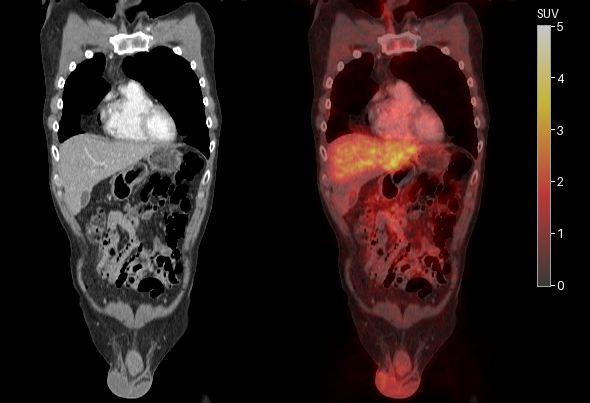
[18F]FDG PET/CT, coronal view; CT on the left, PET fused with CT on the right.
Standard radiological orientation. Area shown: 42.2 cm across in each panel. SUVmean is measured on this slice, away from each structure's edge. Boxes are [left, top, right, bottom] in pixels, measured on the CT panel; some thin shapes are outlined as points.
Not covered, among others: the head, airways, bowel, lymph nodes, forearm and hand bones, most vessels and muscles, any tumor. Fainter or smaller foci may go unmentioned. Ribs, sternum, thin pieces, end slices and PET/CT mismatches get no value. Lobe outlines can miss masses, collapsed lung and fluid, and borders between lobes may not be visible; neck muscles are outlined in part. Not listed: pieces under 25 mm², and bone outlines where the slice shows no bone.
The plane lies in the front part of the trunk.
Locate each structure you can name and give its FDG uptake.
On this slice:
- Gallbladder: [80, 191, 89, 205]; SUVmean 1.4
- Liver: [59, 133, 155, 213]; SUVmean 2.1
- Left lower lobe: [185, 118, 208, 156]; SUVmean 0.2
- Right lower lobe: [59, 109, 91, 141]; SUVmean 0.3
- Right middle lobe: [62, 79, 107, 113]; SUVmean 0.3
- Left upper lobe: [123, 47, 203, 134]; SUVmean 0.3
- Right upper lobe: [68, 54, 109, 89]; SUVmean 0.3
- Stomach: outline 156,146 170,146 177,150 182,156 180,157 179,166 170,173 148,168 145,179 140,183 134,183 128,196 121,200 114,198 110,190 114,176 136,163 144,163 146,165 145,156 154,150; SUVmean 0.8
- Myocardium: [141, 105, 177, 143]; SUVmean 1.1
- Right atrium: [101, 111, 105, 117]
- Left ventricle: [150, 111, 172, 140]; SUVmean 1.2
- Right ventricle: [108, 84, 152, 141]; SUVmean 1.5
- Portal and splenic vein: [100, 163, 105, 164]
- Sternum: [112, 32, 148, 53]
- Right ribs: [85, 51, 91, 57] and [69, 62, 74, 70] and [57, 77, 63, 87] and [57, 99, 61, 108] and [53, 122, 58, 130] and [52, 146, 58, 160]
- Left ribs: [173, 47, 180, 53] and [190, 62, 195, 68] and [200, 79, 203, 85] and [202, 97, 207, 106] and [206, 118, 211, 126] and [209, 141, 213, 151] and [202, 171, 208, 183]